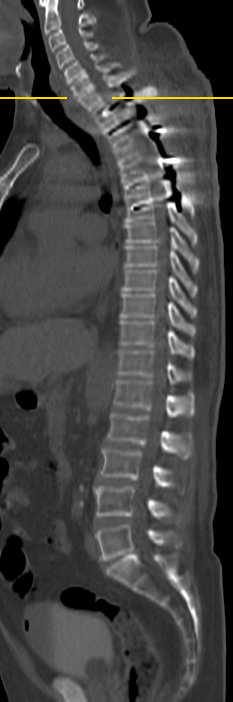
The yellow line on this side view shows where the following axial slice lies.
The line runs through the body of C7.
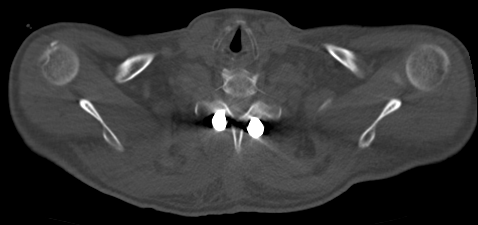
Axial CT, bone window.
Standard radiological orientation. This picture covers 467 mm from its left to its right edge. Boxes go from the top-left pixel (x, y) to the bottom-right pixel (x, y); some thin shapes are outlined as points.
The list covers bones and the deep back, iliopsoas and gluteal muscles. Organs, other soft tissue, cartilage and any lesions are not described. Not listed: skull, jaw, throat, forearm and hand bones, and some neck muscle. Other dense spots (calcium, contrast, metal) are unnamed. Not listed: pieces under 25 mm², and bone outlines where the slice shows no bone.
The C7 vertebra is at (219, 71) to (263, 95). Part of T1: (195, 100) to (281, 119). Left clavicle at (326, 45) to (367, 76). Right clavicle: (109, 54) to (153, 82). Left humerus at (405, 44) to (449, 91). Right humerus: (40, 41) to (79, 85). Left scapula: outline (392, 97) (400, 99) (401, 105) (381, 118) (370, 142) (360, 146) (361, 135) and (377, 67) to (403, 84) and (319, 97) to (332, 111). The right scapula is at outline (80, 98) (91, 102) (117, 137) (121, 145) (120, 150) (105, 138) (101, 123) (80, 106). The left deep back muscles (part) are at (247, 144) to (274, 173). Right deep back muscles (part) at (189, 138) to (233, 177).